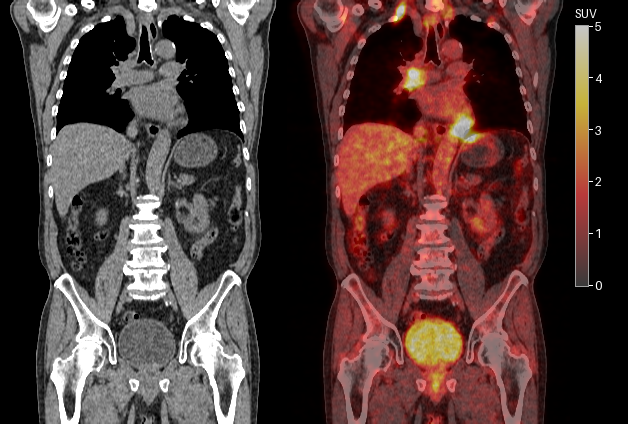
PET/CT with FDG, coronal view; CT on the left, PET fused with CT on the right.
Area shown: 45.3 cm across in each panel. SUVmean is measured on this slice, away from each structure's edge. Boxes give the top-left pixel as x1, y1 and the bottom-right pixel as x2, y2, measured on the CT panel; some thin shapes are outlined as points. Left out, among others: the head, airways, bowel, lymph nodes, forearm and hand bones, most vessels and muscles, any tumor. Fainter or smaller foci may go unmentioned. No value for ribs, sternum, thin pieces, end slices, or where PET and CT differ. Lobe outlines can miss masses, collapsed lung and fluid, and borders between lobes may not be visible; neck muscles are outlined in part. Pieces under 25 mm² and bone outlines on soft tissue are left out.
The plane lies in the middle of the trunk.
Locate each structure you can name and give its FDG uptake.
Left adrenal gland at x1=167 y1=173 x2=180 y2=190. Urinary bladder x1=118 y1=325 x2=174 y2=365: peak SUV 4.8 in this picture. The left kidney is at x1=184 y1=195 x2=209 y2=232, SUVmean about 1.8, below the liver. Right kidney: x1=95 y1=210 x2=105 y2=224. Liver, x1=50 y1=124 x2=125 y2=217, SUVmean about 2.2. Left lower lobe, x1=177 y1=99 x2=242 y2=138, SUVmean about 0.3, well below the liver. The right lower lobe is at x1=57 y1=90 x2=131 y2=130, SUVmean about 0.4, well below the liver. The right middle lobe is at x1=63 y1=83 x2=121 y2=110, SUVmean about 0.5, well below the liver. The left upper lobe is at x1=163 y1=15 x2=234 y2=110, SUVmean about 0.2, well below the liver. Right upper lobe, x1=64 y1=17 x2=133 y2=83, SUVmean about 0.3, well below the liver. Pancreas, x1=179 y1=173 x2=194 y2=185, SUVmean about 1.0, below the liver. Stomach, x1=174 y1=133 x2=216 y2=166, SUVmean about 1.1, below the liver. Myocardium, x1=174 y1=114 x2=185 y2=125, peak over SUV 5, where the scale ends. Left atrium, x1=132 y1=84 x2=176 y2=119, SUVmean about 1.7, below the liver. Aorta, x1=145 y1=131 x2=169 y2=192 and x1=155 y1=41 x2=175 y2=55, SUVmean about 1.9, similar to the liver. The left iliac vein is at x1=165 y1=287 x2=178 y2=310, SUVmean about 1.2, below the liver. The right iliac vein is at x1=116 y1=287 x2=126 y2=312. Inferior vena cava at x1=118 y1=141 x2=130 y2=172 and x1=126 y1=120 x2=137 y2=138. Pulmonary artery x1=118 y1=71 x2=153 y2=85 and x1=159 y1=62 x2=178 y2=76: SUVmean about 1.6 outside the focus, below the liver. The left gluteus medius is at x1=227 y1=287 x2=244 y2=348, SUVmean about 1.0. Right gluteus medius, x1=45 y1=295 x2=62 y2=357, SUVmean about 0.9. Left gluteus minimus, x1=217 y1=298 x2=233 y2=350, SUVmean about 0.8. Right gluteus minimus, x1=59 y1=296 x2=76 y2=354, SUVmean about 1.0. The left iliopsoas is at outline 165,223 170,223 178,242 178,247 192,266 195,290 199,293 207,283 220,278 216,292 197,312 188,318 181,309 181,304 177,299 169,277 168,242 163,235, SUVmean about 0.7. Right iliopsoas outline 121,225 126,231 122,275 109,314 105,322 101,322 79,297 74,283 77,283 88,295 93,296 95,294 99,270 115,249 116,238 120,232: SUVmean about 0.8. Left ilium and acetabulum outline 226,270 234,272 241,282 234,284 223,296 219,304 213,327 218,332 220,339 216,342 201,340 194,346 190,344 185,349 185,359 181,363 179,361 179,351 181,350 181,338 185,325 217,292: SUVmean about 0.9. Left inferior pubic (ischiopubic) ramus, x1=159 y1=377 x2=168 y2=391, SUVmean about 1.6. Right ilium and acetabulum outline 65,276 70,276 72,286 86,309 109,328 114,341 115,363 111,363 106,348 99,348 94,344 79,344 76,340 80,330 73,306 59,287 57,286 56,288 54,286 55,281: SUVmean about 1.0. Right inferior pubic (ischiopubic) ramus: x1=129 y1=379 x2=138 y2=391. Sacrum at x1=149 y1=295 x2=158 y2=299 and x1=132 y1=295 x2=144 y2=297. The left clavicle is at x1=196 y1=0 x2=203 y2=3. The right clavicle is at x1=81 y1=0 x2=93 y2=8, SUVmean about 0.7. The left femur is at x1=190 y1=338 x2=244 y2=423, SUVmean about 0.5. Right femur x1=51 y1=341 x2=104 y2=423: SUVmean about 0.6. The left humerus is at x1=229 y1=0 x2=255 y2=10, SUVmean about 0.7. The right humerus is at x1=27 y1=0 x2=56 y2=23, SUVmean about 0.5. Left scapula x1=227 y1=2 x2=248 y2=25 and x1=212 y1=0 x2=219 y2=7 and x1=246 y1=73 x2=250 y2=85: SUVmean about 1.2. Right scapula outline 57,8 60,9 60,12 55,25 50,31 43,31 38,24 50,21 and x1=65 y1=4 x2=75 y2=16: SUVmean about 0.8. The vertebrae (parts of six levels) are at x1=138 y1=0 x2=155 y2=7 and x1=148 y1=195 x2=156 y2=198 and x1=132 y1=203 x2=158 y2=219 and x1=130 y1=225 x2=161 y2=243 and x1=127 y1=246 x2=166 y2=265 and x1=123 y1=265 x2=166 y2=290, SUVmean about 1.2. The right ribs are at x1=102 y1=17 x2=109 y2=22 and x1=82 y1=26 x2=92 y2=31 and x1=71 y1=39 x2=77 y2=48 and x1=63 y1=56 x2=70 y2=65 and x1=59 y1=71 x2=66 y2=80 and x1=57 y1=90 x2=61 y2=98 and x1=52 y1=107 x2=56 y2=115 and x1=51 y1=128 x2=55 y2=140 and x1=47 y1=156 x2=50 y2=166 and x1=49 y1=186 x2=51 y2=196. Left ribs: x1=183 y1=17 x2=192 y2=22 and x1=200 y1=23 x2=211 y2=29 and x1=217 y1=34 x2=223 y2=42 and x1=224 y1=53 x2=231 y2=59 and x1=228 y1=68 x2=234 y2=76 and x1=232 y1=86 x2=237 y2=95 and x1=238 y1=103 x2=243 y2=112 and x1=240 y1=122 x2=244 y2=132 and x1=243 y1=148 x2=248 y2=158 and x1=247 y1=178 x2=250 y2=188.
Focal uptake in the lower neck, right of the midline, next to the right upper lobe and a right rib, at x1=107 y1=2 x2=117 y2=22: peak over SUV 5, where the scale ends. Focal uptake at the edge of the pulmonary artery, at x1=116 y1=68 x2=132 y2=89: peak over SUV 5, where the scale ends.